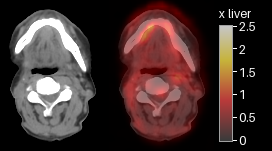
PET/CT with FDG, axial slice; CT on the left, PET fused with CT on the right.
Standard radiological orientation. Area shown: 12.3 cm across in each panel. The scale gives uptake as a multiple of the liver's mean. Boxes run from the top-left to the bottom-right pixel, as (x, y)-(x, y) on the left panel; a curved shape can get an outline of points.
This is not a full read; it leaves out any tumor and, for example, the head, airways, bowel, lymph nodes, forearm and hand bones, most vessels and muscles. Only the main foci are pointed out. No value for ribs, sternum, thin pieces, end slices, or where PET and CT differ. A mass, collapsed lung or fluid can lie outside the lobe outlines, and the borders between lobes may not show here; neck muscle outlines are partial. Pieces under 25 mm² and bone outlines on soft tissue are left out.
Level of the middle cervical spine.
The cervical vertebrae (parts of two levels) are at (37, 77)-(58, 93) and (62, 87)-(70, 94) and (29, 92)-(35, 95) and outline (61, 94) (67, 94) (69, 98) (55, 103) (49, 115) (44, 115) (45, 107) (40, 102) (32, 102) (28, 99) (29, 96) (36, 96) (46, 105) (50, 105) (54, 103).